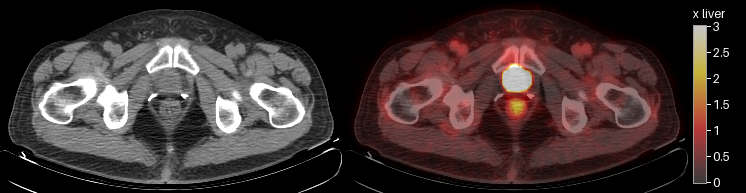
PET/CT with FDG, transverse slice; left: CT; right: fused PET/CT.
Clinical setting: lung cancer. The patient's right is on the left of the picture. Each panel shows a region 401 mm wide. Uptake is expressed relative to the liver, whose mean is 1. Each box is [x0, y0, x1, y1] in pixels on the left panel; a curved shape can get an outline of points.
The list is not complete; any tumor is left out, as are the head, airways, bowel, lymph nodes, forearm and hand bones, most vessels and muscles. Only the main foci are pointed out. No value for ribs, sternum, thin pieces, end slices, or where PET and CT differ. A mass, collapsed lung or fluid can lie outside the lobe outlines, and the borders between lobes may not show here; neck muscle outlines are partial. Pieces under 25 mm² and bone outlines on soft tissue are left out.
The slice passes through the pelvis.
Outlined structures:
- Bladder: [159, 70, 181, 88]; peak above the display maximum of 3 x liver
- Left femoral artery: [237, 44, 244, 52]
- Right femoral artery: [103, 41, 111, 50]
- Left femoral vein: [227, 45, 235, 54]
- Right femoral vein: [112, 45, 120, 53]
- Left gluteus maximus: [186, 130, 296, 166]; about 0.3 x liver
- Right gluteus maximus: [38, 124, 152, 164]; about 0.3 x liver
- Left iliopsoas muscle: [247, 53, 272, 78]; about 0.4 x liver
- Right iliopsoas muscle: [73, 51, 102, 70]; about 0.4 x liver
- Left ischium: [216, 97, 240, 132]; about 0.4 x liver
- Left pubis: [174, 44, 198, 74]; about 0.6 x liver
- Right ischium: [101, 92, 127, 128]; about 0.5 x liver
- Right pubis: [146, 45, 172, 72]; about 0.9 x liver
- Left femur: [250, 82, 303, 127]; about 0.2 x liver
- Right femur: [39, 77, 97, 123]; about 0.3 x liver
Further areas of uptake in the abdomen or pelvis: [168, 103, 174, 109]; up to 2.2 x liver.